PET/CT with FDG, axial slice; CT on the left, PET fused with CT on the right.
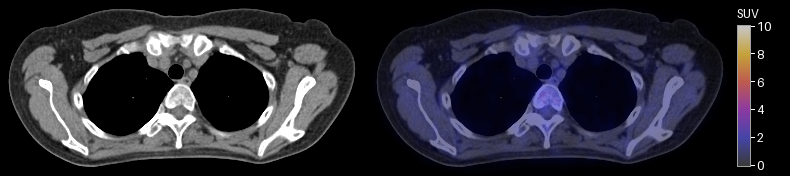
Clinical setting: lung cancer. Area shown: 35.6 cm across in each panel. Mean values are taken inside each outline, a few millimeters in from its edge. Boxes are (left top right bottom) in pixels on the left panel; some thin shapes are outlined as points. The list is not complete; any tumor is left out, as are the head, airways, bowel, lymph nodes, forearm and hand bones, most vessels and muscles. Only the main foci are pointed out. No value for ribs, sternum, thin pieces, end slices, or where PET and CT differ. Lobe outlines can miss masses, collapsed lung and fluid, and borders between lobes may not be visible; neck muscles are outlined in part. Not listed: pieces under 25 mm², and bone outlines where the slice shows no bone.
The slice passes through the chest.
[{"structure": "left upper lobe", "location": "(192 55 268 129)", "uptake": "SUVmean 0.4"}, {"structure": "right upper lobe", "location": "(84 53 172 134)", "uptake": "SUVmean 0.4"}, {"structure": "left deep back muscles", "location": "(184 126 209 145)", "uptake": "SUVmean 0.6"}, {"structure": "right deep back muscles", "location": "(145 127 174 146)", "uptake": "SUVmean 0.8"}, {"structure": "left clavicle", "location": "(192 35 212 54)", "uptake": "SUVmean 1.0"}, {"structure": "right clavicle", "location": "(146 34 164 54)", "uptake": "SUVmean 1.1"}, {"structure": "left scapula", "location": "outline 306,76 313,77 315,84 303,96 294,120 294,126 303,131 302,135 293,140 278,136 260,154 260,144 281,126 293,107 298,84", "uptake": "SUVmean 0.9"}, {"structure": "right scapula", "location": "outline 41,79 51,83 52,102 56,111 71,135 87,148 87,153 63,142 67,132 51,107 49,92 39,84"}, {"structure": "sternum", "location": "(159 34 193 47)"}, {"structure": "vertebrae (parts of two levels)", "location": "(165 85 195 110) and outline 168,115 179,122 186,115 195,117 195,121 182,131 179,140 181,147 176,147 176,132 167,124 160,122 162,117 and (146 123 159 136)", "uptake": "SUVmean 2.1"}, {"structure": "right ribs", "location": "(118 46 129 54) and (84 66 97 83) and (75 93 83 108) and (139 108 162 133) and (84 120 107 137)"}, {"structure": "left ribs", "location": "(221 46 244 60) and (262 72 274 89) and (258 107 271 126)"}]